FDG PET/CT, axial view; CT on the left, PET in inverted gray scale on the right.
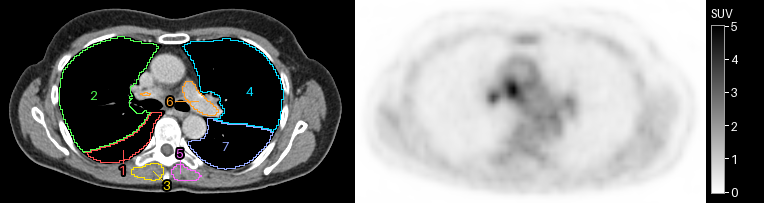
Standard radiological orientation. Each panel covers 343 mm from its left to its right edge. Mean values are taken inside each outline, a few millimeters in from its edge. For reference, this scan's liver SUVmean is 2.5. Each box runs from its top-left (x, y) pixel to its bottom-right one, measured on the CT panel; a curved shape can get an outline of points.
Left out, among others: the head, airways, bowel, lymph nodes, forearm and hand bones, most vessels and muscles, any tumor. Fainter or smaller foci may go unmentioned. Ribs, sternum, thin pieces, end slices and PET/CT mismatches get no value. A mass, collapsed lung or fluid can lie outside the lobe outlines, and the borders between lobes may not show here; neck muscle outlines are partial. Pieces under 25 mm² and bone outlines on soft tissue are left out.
The slice passes through the chest.
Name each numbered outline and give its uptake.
1: right lower lobe, SUVmean 0.6, well below the liver
2: right upper lobe, SUVmean 0.4, well below the liver
3: right deep back muscles, SUVmean 1.1
4: left upper lobe, SUVmean 0.4, well below the liver
5: left deep back muscles, SUVmean 0.9
6: pulmonary artery, SUVmean 1.9, below the liver
7: left lower lobe, SUVmean 0.5, well below the liver
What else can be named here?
Aorta: (151, 53) to (184, 82) and (182, 115) to (206, 139); SUVmean 1.9, below the liver
Left scapula: (265, 121) to (306, 173)
Right scapula: (32, 107) to (68, 153)
Sternum: (159, 33) to (188, 43)
Vertebrae (parts of two levels): (136, 120) to (196, 168) and (164, 172) to (169, 180); SUVmean 1.7
Right ribs: (83, 35) to (112, 48) and (59, 56) to (69, 71) and (51, 86) to (58, 105) and (60, 123) to (76, 152) and (135, 138) to (154, 159)
Left ribs: (244, 39) to (272, 60) and (281, 73) to (287, 92) and (281, 106) to (287, 128) and (181, 139) to (202, 165) and (242, 143) to (273, 172)
Focal uptake in the chest, near the midline, next to the aorta, at (151, 82) to (161, 95): peak SUV 4.9 in this picture.